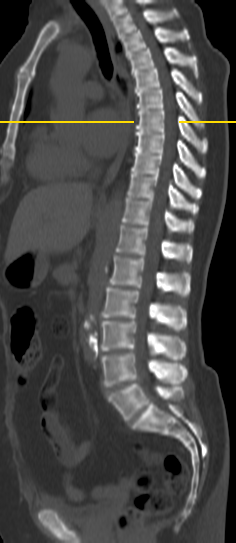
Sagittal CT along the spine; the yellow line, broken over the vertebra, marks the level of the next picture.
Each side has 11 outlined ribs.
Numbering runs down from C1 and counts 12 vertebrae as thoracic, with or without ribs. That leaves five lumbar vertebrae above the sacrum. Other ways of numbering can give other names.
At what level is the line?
The line crosses the T7 vertebral body.
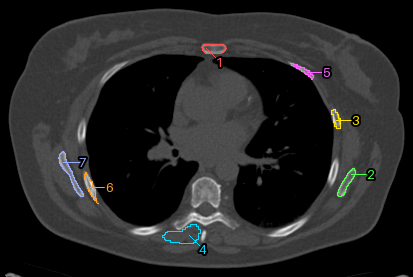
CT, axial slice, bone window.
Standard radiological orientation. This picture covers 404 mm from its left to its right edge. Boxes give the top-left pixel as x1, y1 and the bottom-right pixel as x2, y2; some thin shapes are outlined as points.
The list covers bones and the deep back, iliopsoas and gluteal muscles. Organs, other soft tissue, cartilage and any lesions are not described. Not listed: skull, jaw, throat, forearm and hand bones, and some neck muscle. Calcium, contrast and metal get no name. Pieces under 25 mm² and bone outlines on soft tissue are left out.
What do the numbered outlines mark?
1: sternum
2: left scapula
3: left 5th rib
4: right deep back muscles
5: left 4th rib
6: right 6th rib
7: right scapula
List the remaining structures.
Part of T6: x1=201 y1=231 x2=206 y2=239
T7 vertebra: x1=191 y1=177 x2=220 y2=206 and x1=174 y1=212 x2=236 y2=230
Left 6th rib: x1=328 y1=158 x2=338 y2=186
Left 7th rib: x1=267 y1=218 x2=306 y2=236
Right 4th rib: x1=99 y1=61 x2=126 y2=85
Right 5th rib: x1=77 y1=120 x2=84 y2=143
Right 7th rib: x1=131 y1=226 x2=164 y2=234
Left deep back muscles: x1=208 y1=224 x2=250 y2=245